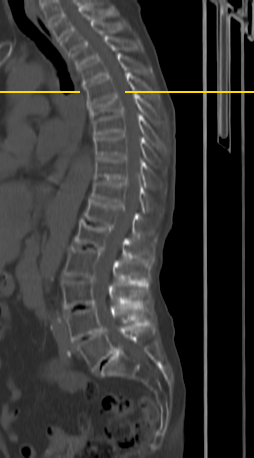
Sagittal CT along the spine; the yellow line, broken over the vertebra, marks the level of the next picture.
The slice is at T6.
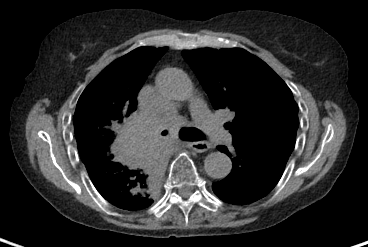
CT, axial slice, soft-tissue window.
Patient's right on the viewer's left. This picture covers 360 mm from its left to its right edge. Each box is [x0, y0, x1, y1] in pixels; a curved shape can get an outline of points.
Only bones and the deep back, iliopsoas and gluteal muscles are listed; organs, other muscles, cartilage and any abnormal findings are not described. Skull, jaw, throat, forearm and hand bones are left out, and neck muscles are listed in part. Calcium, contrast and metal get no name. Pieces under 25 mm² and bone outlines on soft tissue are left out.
Anatomy:
- T6 vertebra: [168, 153, 199, 186] and [178, 200, 196, 218]
- Part of T7: [201, 201, 216, 210] and [191, 192, 200, 200] and [170, 194, 180, 202] and [157, 205, 168, 215]
- Sternum: [174, 34, 200, 48]
- Left scapula: [296, 125, 333, 174]
- Right scapula: [38, 131, 80, 192]
- Left deep back muscles: [191, 207, 222, 224]
- Right deep back muscles: [152, 208, 181, 225]
- Right ribs: [65, 115, 71, 125] and [64, 134, 71, 142] and [69, 152, 78, 166] and outline 83,178 91,183 109,208 120,215 106,212 92,197 85,186 and [147, 186, 169, 213]
- Left ribs: [287, 82, 299, 95] and [299, 103, 305, 114] and [301, 114, 308, 130] and [295, 136, 304, 154] and [273, 164, 293, 197] and [201, 185, 220, 206]